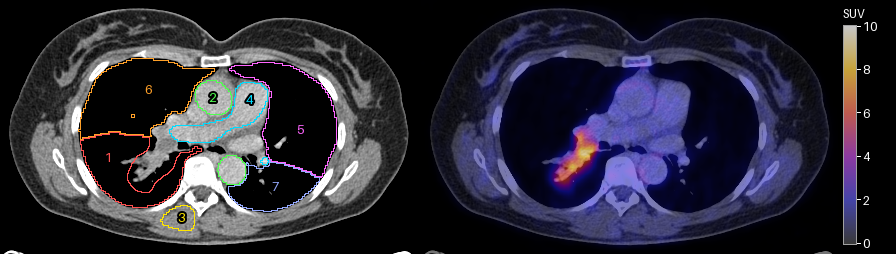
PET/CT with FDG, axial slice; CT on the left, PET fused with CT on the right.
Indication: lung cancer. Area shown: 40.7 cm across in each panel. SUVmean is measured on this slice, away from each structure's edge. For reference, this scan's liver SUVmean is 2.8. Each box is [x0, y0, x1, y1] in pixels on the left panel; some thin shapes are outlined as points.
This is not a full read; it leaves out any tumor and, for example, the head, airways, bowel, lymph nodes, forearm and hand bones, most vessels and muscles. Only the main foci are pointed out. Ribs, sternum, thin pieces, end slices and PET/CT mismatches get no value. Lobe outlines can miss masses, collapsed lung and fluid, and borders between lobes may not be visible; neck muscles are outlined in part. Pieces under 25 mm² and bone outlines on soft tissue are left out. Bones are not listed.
Chest.
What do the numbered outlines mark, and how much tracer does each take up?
1: lower lobe of the right lung, mean SUV 0.6, well below the liver
2: aorta, mean SUV 1.9, below the liver
3: right paraspinal muscles, mean SUV 1.0
4: pulmonary artery, mean SUV 1.9, below the liver
5: upper lobe of the left lung, mean SUV 0.5, well below the liver
6: upper lobe of the right lung, mean SUV 0.4, well below the liver
7: lower lobe of the left lung, mean SUV 0.6, well below the liver
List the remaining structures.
Left paraspinal muscles: [203, 206, 245, 230]; mean SUV 1.1
There is a focus of increased uptake in the right lung field, in or next to the lower lobe of the right lung (SUV up to 9.0 here), at [133, 129, 177, 185].